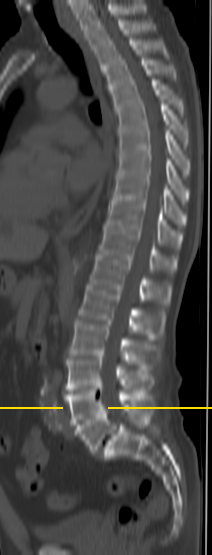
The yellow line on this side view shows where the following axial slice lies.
Level: L4.
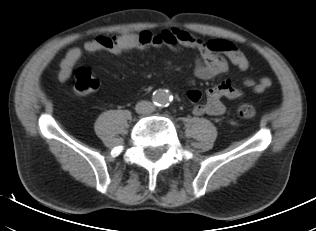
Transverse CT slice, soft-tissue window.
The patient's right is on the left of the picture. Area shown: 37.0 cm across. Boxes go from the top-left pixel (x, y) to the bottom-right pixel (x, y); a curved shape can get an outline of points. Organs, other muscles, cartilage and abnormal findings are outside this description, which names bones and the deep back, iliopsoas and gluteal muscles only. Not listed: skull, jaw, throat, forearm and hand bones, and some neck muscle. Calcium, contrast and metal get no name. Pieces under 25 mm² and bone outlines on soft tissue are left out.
On this slice:
- L4 vertebra: (131, 117) to (191, 158) and outline (138, 152) (151, 163) (156, 163) (165, 154) (177, 161) (171, 162) (156, 173) (155, 185) (150, 189) (149, 171) (131, 161)
- Part of L5: (124, 147) to (140, 161) and (111, 146) to (122, 156) and (169, 149) to (181, 159)
- Left ilium: outline (262, 129) (267, 129) (270, 135) (270, 141) (265, 148) (246, 153) (218, 167) (208, 178) (203, 193) (196, 196) (193, 182) (202, 163) (241, 146)
- Right ilium: outline (44, 114) (49, 115) (73, 141) (102, 157) (109, 179) (104, 192) (97, 188) (94, 170) (83, 156) (59, 140) (43, 134) (39, 120)
- Left deep back muscles: (158, 174) to (191, 205)
- Right deep back muscles: (111, 166) to (146, 202)
- Left gluteus medius: (209, 153) to (257, 188)
- Right gluteus medius: (46, 140) to (93, 183)
- Left psoas: (183, 117) to (214, 149)
- Right psoas: (96, 110) to (129, 145)